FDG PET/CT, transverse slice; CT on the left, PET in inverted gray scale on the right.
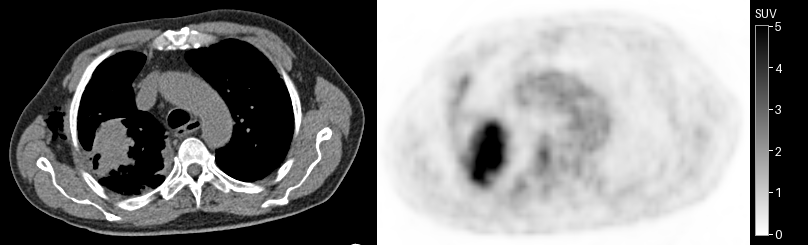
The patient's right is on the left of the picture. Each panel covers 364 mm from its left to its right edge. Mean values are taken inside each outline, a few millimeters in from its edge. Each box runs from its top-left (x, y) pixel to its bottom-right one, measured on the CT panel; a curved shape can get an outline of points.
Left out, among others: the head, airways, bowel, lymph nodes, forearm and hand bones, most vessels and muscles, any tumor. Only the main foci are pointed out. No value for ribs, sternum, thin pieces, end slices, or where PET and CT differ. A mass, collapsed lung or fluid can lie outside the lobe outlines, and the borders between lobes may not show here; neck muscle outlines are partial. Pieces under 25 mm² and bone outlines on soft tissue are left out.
Chest.
The left lower lobe is at (216, 154) to (276, 181), SUVmean 0.6. The left upper lobe is at (188, 40) to (293, 164), SUVmean 0.5. The right upper lobe is at (79, 53) to (163, 191), SUVmean 0.7. The aorta is at (160, 73) to (231, 147), SUVmean 1.8. The left deep back muscles are at (202, 187) to (230, 206), SUVmean 0.8. The right deep back muscles are at (162, 190) to (193, 210), SUVmean 0.8. Left scapula: outline (324, 128) (329, 128) (331, 135) (320, 142) (318, 147) (320, 158) (307, 176) (289, 191) (285, 203) (264, 205) (268, 200) (282, 198) (290, 187) (301, 181) (318, 156) (316, 138). The right scapula is at outline (39, 158) (45, 158) (49, 162) (56, 184) (68, 196) (77, 200) (87, 200) (118, 218) (110, 220) (94, 205) (77, 202) (63, 194) (54, 184) (51, 174) (37, 165). Sternum at (160, 28) to (197, 48). Vertebrae (parts of two levels): (179, 137) to (210, 163) and outline (185, 162) (190, 162) (185, 167) (185, 172) (191, 177) (191, 181) (183, 184) (173, 195) (165, 198) (163, 196) (166, 190) (182, 175) and (199, 164) to (227, 190) and (189, 184) to (201, 203). Right ribs at outline (108, 51) (111, 52) (91, 71) (79, 97) (74, 146) (71, 133) (72, 100) (89, 65) and outline (175, 161) (179, 164) (180, 171) (162, 194) (156, 192) (147, 203) (135, 209) (120, 206) (122, 202) (156, 190) (172, 172) and (83, 173) to (107, 198). The left ribs are at (283, 76) to (299, 132) and outline (211, 157) (214, 165) (230, 178) (261, 189) (258, 192) (246, 192) (230, 188) (210, 170) (208, 164) and (276, 160) to (292, 181).
An area of increased uptake lies in the chest, right of the midline, next to the right upper lobe and a right rib, covering (89, 121) to (128, 186); peak above SUV 5, the top of the scale. A focus of increased uptake lies in the chest, right of the midline, at (163, 150) to (170, 162); peak SUV 3.3 in this picture.